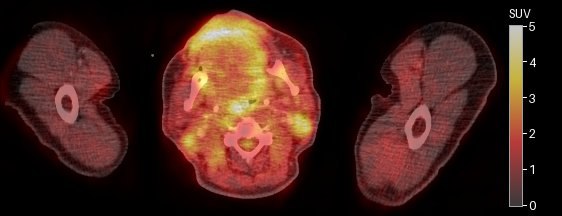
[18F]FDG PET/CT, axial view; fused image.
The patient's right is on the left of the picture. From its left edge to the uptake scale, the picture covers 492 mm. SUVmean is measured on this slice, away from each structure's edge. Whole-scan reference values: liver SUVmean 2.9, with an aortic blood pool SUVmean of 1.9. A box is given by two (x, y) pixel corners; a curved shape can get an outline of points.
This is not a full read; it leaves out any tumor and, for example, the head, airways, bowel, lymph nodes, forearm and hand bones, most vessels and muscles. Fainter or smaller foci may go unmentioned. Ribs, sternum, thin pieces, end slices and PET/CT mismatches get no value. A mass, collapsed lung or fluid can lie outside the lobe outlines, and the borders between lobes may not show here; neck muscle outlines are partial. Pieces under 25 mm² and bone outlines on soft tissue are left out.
Level of the upper cervical spine.
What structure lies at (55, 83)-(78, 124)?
Right humerus, SUVmean about 0.9.
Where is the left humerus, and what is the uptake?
At (405, 104)-(430, 150); SUVmean about 1.0.
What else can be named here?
Cervical vertebra: (224, 118)-(271, 162)
There is a focus of increased uptake at the level of the upper neck, over 4 cm in front of the spine (peak over SUV 5, where the scale ends), at (199, 26)-(247, 41). There is a focus of increased uptake at the level of the upper neck, near the midline, in front of the spine (peak SUV 4.8 in this picture), at (230, 99)-(252, 113). Focal uptake at the level of the upper neck, far left of the midline, at (296, 117)-(307, 130): peak SUV 4.3 in this picture.